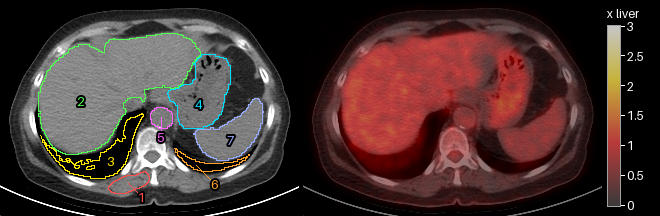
18F-FDG PET/CT, transverse slice; CT on the left, PET fused with CT on the right.
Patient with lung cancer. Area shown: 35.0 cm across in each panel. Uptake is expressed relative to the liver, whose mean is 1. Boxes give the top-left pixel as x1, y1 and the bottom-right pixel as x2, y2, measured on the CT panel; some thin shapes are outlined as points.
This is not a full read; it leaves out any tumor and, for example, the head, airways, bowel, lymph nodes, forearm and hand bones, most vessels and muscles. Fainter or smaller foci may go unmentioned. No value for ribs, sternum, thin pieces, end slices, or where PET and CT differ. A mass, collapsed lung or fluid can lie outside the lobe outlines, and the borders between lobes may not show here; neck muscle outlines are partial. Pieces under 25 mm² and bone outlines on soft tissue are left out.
Lower chest and upper abdomen.
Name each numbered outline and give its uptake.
1: right deep back muscles, mean uptake 0.3 times the liver's
2: liver, mean uptake on this slice 1.0 times the whole liver's mean
3: right lower lobe, mean uptake 0.4 times the liver's
4: stomach, mean uptake 0.9 times the liver's
5: aorta, mean uptake 0.7 times the liver's
6: left lower lobe
7: spleen, mean uptake 0.7 times the liver's
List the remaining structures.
Inferior vena cava: x1=124 y1=98 x2=141 y2=110
Left deep back muscles: x1=158 y1=170 x2=205 y2=189; mean uptake 0.3 times the liver's
Vertebrae (parts of two levels): x1=132 y1=128 x2=174 y2=172 and x1=151 y1=171 x2=157 y2=184; mean uptake 0.7 times the liver's
Right ribs: x1=54 y1=45 x2=65 y2=55 and x1=34 y1=73 x2=42 y2=86 and x1=30 y1=113 x2=36 y2=134 and x1=121 y1=161 x2=133 y2=174 and x1=67 y1=176 x2=94 y2=185
Left ribs: x1=239 y1=40 x2=248 y2=49 and x1=260 y1=68 x2=268 y2=82 and x1=267 y1=106 x2=273 y2=126 and x1=168 y1=151 x2=188 y2=171 and x1=222 y1=165 x2=244 y2=177